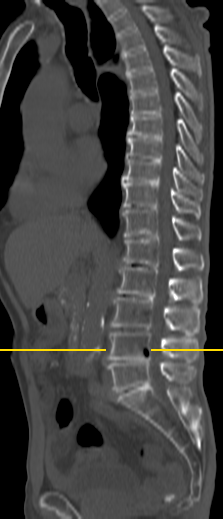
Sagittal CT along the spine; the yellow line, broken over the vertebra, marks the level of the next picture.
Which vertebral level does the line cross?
The line runs through the body of L4.
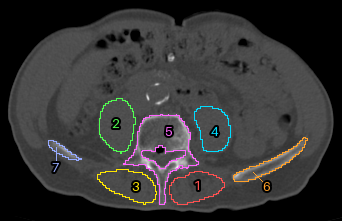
CT, axial slice, bone window.
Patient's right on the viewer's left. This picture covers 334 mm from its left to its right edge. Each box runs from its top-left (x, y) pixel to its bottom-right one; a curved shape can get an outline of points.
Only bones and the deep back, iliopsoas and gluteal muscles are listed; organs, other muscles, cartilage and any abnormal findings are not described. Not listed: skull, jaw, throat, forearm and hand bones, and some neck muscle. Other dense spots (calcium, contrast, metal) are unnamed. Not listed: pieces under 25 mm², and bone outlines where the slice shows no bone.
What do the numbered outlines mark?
1: left deep back muscles
2: right psoas
3: right deep back muscles
4: left psoas
5: L4 vertebra
6: left ilium
7: right ilium